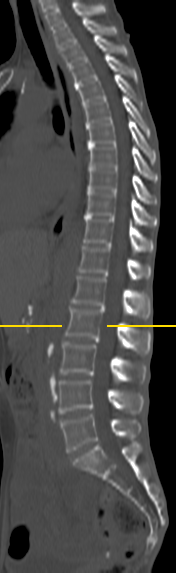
Sagittal CT along the spine; the yellow line, broken over the vertebra, marks the level of the next picture.
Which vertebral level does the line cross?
The slice is at L2.
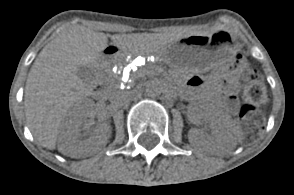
Transverse CT slice, soft-tissue window.
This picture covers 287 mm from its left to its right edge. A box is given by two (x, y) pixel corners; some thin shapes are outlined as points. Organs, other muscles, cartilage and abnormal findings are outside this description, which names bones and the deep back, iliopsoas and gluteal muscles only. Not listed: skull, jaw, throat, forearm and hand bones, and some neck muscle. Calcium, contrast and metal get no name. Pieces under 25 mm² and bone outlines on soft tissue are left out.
Anatomy:
L2 vertebra: outline (144, 99) (158, 102) (163, 107) (168, 115) (166, 134) (169, 141) (191, 154) (158, 152) (149, 163) (141, 152) (134, 155) (124, 152) (107, 154) (129, 141) (127, 116) (133, 105)
Left 9th rib: (253, 49)-(261, 58)
Left 10th rib: (267, 76)-(274, 86)
Left 11th rib: (267, 116)-(272, 129)
Right 9th rib: (25, 52)-(34, 63)
Right 10th rib: (18, 87)-(21, 100)
Right 11th rib: (24, 127)-(32, 138)
Left deep back muscles: (155, 156)-(215, 183)
Right deep back muscles: (81, 158)-(144, 183)
Left psoas: (173, 112)-(180, 138)
Right psoas: (115, 115)-(123, 140)